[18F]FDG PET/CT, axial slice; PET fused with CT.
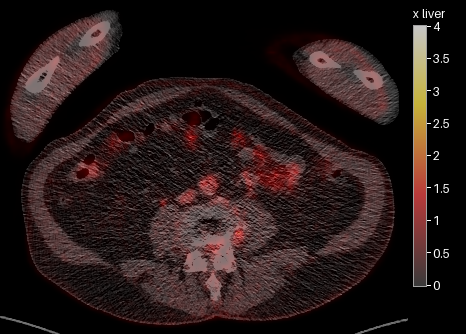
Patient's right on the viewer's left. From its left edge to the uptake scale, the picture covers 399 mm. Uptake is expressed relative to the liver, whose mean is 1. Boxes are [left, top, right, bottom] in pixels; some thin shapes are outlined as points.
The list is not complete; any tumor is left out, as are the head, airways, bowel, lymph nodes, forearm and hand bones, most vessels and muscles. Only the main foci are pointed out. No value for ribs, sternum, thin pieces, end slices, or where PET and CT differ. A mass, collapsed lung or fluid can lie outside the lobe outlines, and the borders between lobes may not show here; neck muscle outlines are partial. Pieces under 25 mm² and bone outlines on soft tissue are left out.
The slice passes through the abdomen.
Structures:
Aorta: [196, 177, 215, 196]; mean uptake 0.9 times the liver's
Inferior vena cava: [175, 190, 194, 203]
Left deep back muscles: [223, 260, 281, 309]; mean uptake 0.3 times the liver's
Right deep back muscles: [145, 271, 207, 312]; mean uptake 0.2 times the liver's
Left psoas: [237, 200, 273, 247]; mean uptake 0.3 times the liver's
Right psoas: [151, 207, 178, 252]; mean uptake 0.3 times the liver's
Vertebrae (parts of two levels): outline 210,236 227,238 226,243 235,261 233,270 228,268 228,260 220,253 216,253 225,245 223,243 196,243 and [183, 251, 199, 272] and [214, 256, 227, 269] and [193, 257, 206, 270] and [206, 274, 219, 300]; mean uptake 0.4 times the liver's